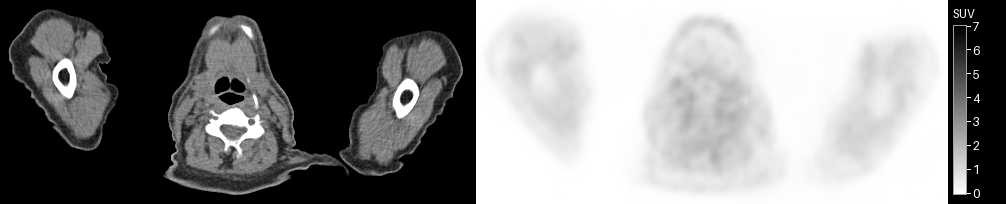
FDG PET/CT, axial view; left: CT; right: PET, darker meaning more uptake.
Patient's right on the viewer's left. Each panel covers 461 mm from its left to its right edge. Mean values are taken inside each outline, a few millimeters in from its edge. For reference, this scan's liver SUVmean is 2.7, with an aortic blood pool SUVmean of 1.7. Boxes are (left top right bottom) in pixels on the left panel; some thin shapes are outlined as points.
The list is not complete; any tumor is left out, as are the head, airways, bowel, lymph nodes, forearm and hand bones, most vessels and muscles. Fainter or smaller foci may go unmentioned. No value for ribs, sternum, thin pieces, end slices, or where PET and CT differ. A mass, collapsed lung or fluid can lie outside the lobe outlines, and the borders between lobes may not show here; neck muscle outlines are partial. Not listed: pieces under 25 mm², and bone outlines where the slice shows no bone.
The slice passes through the middle of the neck.
On this slice:
Left humerus: (393 79 418 118); SUVmean 0.5
Right humerus: (53 58 75 98); SUVmean 0.5
Cervical vertebra: outline 230,109 241,110 250,127 256,123 254,117 258,115 258,125 263,129 259,136 239,141 239,154 235,146 225,149 225,141 205,128 210,120 219,119 211,112 219,115; SUVmean 1.6